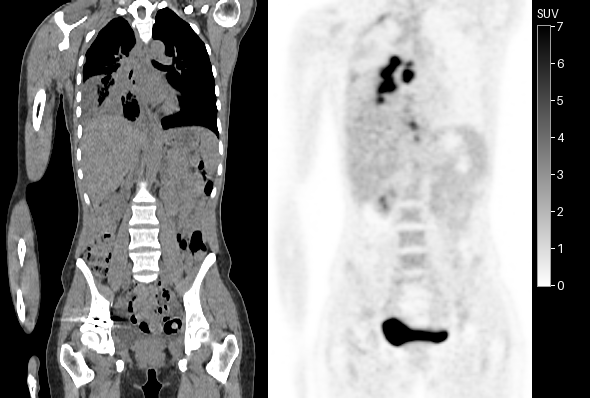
FDG PET/CT, coronal view; left: CT; right: PET, darker meaning more uptake.
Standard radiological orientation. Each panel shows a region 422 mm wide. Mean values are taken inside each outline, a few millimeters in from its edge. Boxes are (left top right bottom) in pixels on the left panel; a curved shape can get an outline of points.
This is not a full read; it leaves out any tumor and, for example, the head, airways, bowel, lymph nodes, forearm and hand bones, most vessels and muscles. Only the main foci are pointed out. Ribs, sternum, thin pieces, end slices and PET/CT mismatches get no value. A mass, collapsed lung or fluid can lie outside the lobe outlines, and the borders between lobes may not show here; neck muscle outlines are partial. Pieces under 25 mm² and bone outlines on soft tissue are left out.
The plane lies in the middle of the trunk.
[{"structure": "bladder", "location": "(116 325 139 344)", "uptake": "peak above the display maximum of SUV 7"}, {"structure": "right kidney", "location": "(105 193 115 207)", "uptake": "mean SUV 2.5"}, {"structure": "liver", "location": "(81 116 144 206)", "uptake": "mean SUV 1.7"}, {"structure": "lower lobe of the left lung", "location": "(162 84 217 136)", "uptake": "mean SUV 0.4"}, {"structure": "lower lobe of the right lung", "location": "(125 92 136 104) and (121 96 123 100)"}, {"structure": "middle lobe of the right lung", "location": "(97 77 113 106) and (121 101 137 119)"}, {"structure": "upper lobe of the left lung", "location": "(152 8 214 89)", "uptake": "mean SUV 0.3"}, {"structure": "upper lobe of the right lung", "location": "(83 17 134 82)", "uptake": "mean SUV 0.8 outside the focus"}, {"structure": "pancreas", "location": "(169 150 184 174)", "uptake": "mean SUV 1.2"}, {"structure": "spleen", "location": "(195 128 215 164)", "uptake": "mean SUV 1.6"}, {"structure": "stomach with its contents", "location": "(164 128 198 153)", "uptake": "mean SUV 0.8"}, {"structure": "heart muscle", "location": "(163 96 176 114)"}, {"structure": "left atrium", "location": "(137 75 165 100)", "uptake": "mean SUV 1.1"}, {"structure": "aorta", "location": "(146 139 161 179) and (151 41 164 57)", "uptake": "mean SUV 1.3"}, {"structure": "left iliac vein", "location": "(159 263 170 282)"}, {"structure": "right iliac vein", "location": "(124 274 128 284)"}, {"structure": "IVC", "location": "(129 145 137 174)"}, {"structure": "pulmonary artery", "location": "(159 56 170 65)"}, {"structure": "right paraspinal muscles", "location": "(124 0 128 1)"}, {"structure": "left gluteus medius", "location": "(202 265 235 331)", "uptake": "mean SUV 0.6"}, {"structure": "right gluteus medius", "location": "(61 268 85 344)", "uptake": "mean SUV 0.5"}, {"structure": "left gluteus minimus", "location": "outline 201,287 203,287 204,301 212,318 217,323 219,331 215,331 210,326 201,307 201,302 199,301 199,289", "uptake": "mean SUV 0.6"}, {"structure": "right gluteus minimus", "location": "outline 87,289 90,293 90,309 86,318 78,327 78,339 73,343 68,343 79,324", "uptake": "mean SUV 0.6"}, {"structure": "left iliopsoas muscle", "location": "outline 159,207 162,207 165,219 170,225 170,230 175,238 181,257 182,275 184,276 190,268 196,265 198,267 184,292 177,288 176,283 163,266 162,244 159,237 161,223 157,217", "uptake": "mean SUV 0.6"}, {"structure": "right iliopsoas muscle", "location": "(95 212 128 297)", "uptake": "mean SUV 0.7"}, {"structure": "left iliac bone and acetabulum", "location": "(184 253 215 354)", "uptake": "mean SUV 0.9"}, {"structure": "left ischium", "location": "(177 359 185 371)"}, {"structure": "right iliac bone and acetabulum", "location": "outline 77,257 82,259 89,270 98,294 108,302 109,333 113,345 111,354 98,352 96,350 97,340 95,336 92,333 85,333 80,328 90,311 91,295 86,278 80,268 76,266", "uptake": "mean SUV 0.9"}, {"structure": "right ischiopubic ramus and ischium", "location": "(116 360 122 371)"}, {"structure": "sacrum", "location": "(135 274 156 281)"}, {"structure": "left clavicle", "location": "(185 6 192 14)"}, {"structure": "left femur", "location": "(207 334 237 384) and (196 329 209 343)", "uptake": "mean SUV 0.5"}, {"structure": "right femur", "location": "(60 344 93 386) and (81 330 98 350)", "uptake": "mean SUV 0.6"}, {"structure": "left humerus", "location": "(213 0 239 27)", "uptake": "mean SUV 0.5"}, {"structure": "right humerus", "location": "(32 88 44 130)", "uptake": "mean SUV 0.4"}, {"structure": "left scapula", "location": "(202 6 207 12)"}, {"structure": "right scapula", "location": "outline 57,11 61,11 62,20 66,24 77,23 86,17 83,22 78,23 70,30 65,50 60,50 59,48 63,32 55,22 54,17", "uptake": "mean SUV 0.9"}, {"structure": "vertebrae (parts of 8 levels)", "location": "(119 0 123 5) and (128 0 150 8) and outline 155,4 148,15 150,17 148,22 135,23 132,13 127,10 134,9 136,11 137,18 141,21 146,16 146,8 150,8 and (137 24 151 37) and (144 38 148 40) and (134 190 153 200) and (129 205 157 222) and (129 229 159 247) and (130 252 159 271)", "uptake": "mean SUV 1.8"}, {"structure": "right ribs", "location": "(116 8 125 14) and (86 30 94 40) and (79 56 82 65) and (77 75 79 83) and (77 92 79 100) and (77 107 79 115) and (77 126 80 136) and (77 148 79 159) and (77 169 80 175) and (84 193 88 202)"}, {"structure": "left ribs", "location": "(157 2 166 8) and (189 23 198 33) and (205 43 209 53) and (212 66 215 76) and (215 86 217 95) and (216 101 219 110) and (216 120 220 132) and (219 141 221 153) and (218 163 221 174) and (211 188 215 196)"}]
Increased uptake in or close to the bladder lies at (113 317 175 346); peak above the display maximum of SUV 7.
Increased uptake in the chest, right of the midline, next to the upper lobe of the right lung and the middle lobe of the right lung covers (104 54 145 106) (peak above the display maximum of SUV 7). There is a focus of increased uptake in the lower chest or upper abdomen, near the midline (SUV up to 5.2 here), at (141 122 147 129). A focus of increased uptake lies at the edge of the upper lobe of the right lung, at (110 15 115 22); SUV up to 3.0 here. Focal uptake at the edge of the middle lobe of the right lung, at (137 109 139 112): SUV up to 2.6 here.
Further areas of uptake in the abdomen or pelvis: (170 330 179 339); peak above the display maximum of SUV 7.